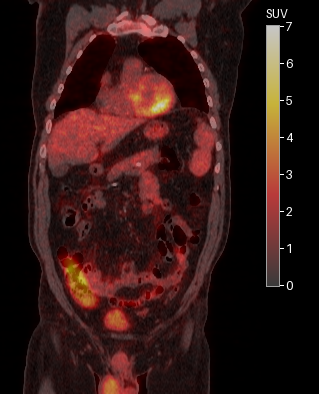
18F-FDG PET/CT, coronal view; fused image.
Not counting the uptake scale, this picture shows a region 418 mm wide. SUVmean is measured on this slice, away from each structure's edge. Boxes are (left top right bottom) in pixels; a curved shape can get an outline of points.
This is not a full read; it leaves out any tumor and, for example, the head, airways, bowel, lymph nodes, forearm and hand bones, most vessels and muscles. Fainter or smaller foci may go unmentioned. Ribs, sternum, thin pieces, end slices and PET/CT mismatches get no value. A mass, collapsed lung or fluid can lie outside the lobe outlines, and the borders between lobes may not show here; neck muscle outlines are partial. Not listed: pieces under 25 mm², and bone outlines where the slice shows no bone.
The plane lies in the front part of the trunk.
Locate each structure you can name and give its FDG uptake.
| Structure | Location | Uptake |
|---|---|---|
| bladder | (105 311 127 329) | SUV up to 3.9 here |
| gallbladder | (52 165 67 175) | mean SUV 0.6 |
| liver | (48 109 143 170) | mean SUV 2.0 |
| lower lobe of the left lung | (201 109 206 112) | - |
| middle lobe of the right lung | (54 75 100 117) | mean SUV 0.4 |
| upper lobe of the left lung | (138 38 206 108) | mean SUV 0.5 |
| upper lobe of the right lung | (67 36 113 80) | mean SUV 0.5 |
| pancreas | (107 146 157 179) | mean SUV 1.7 |
| spleen | (189 124 212 175) | mean SUV 2.0 |
| stomach with its contents | (142 120 168 140) and (89 163 103 173) | mean SUV 1.9 |
| heart muscle | (130 73 176 115) | mean SUV 2.6 |
| right atrium | (95 75 110 112) | mean SUV 1.2 |
| left ventricle | (139 79 169 110) | mean SUV 3.0 |
| right ventricle | (111 66 141 115) | mean SUV 1.6 |
| portal or splenic vein | (127 169 140 173) | - |
| pulmonary artery | (125 58 141 68) | mean SUV 1.5 |
| left clavicle | (142 15 154 25) | - |
| right clavicle | (116 11 127 20) | - |
| sternum | (118 21 149 35) | - |
| right ribs | (90 36 94 40) and (76 51 82 57) and (66 68 71 74) and (58 84 63 93) and (50 99 55 108) and (46 120 50 132) and (40 146 45 157) | - |
| left ribs | (160 26 167 37) and (177 38 183 42) and (191 51 195 57) and (197 64 203 70) and (203 79 207 87) and (207 98 211 106) and (210 118 215 128) and (216 143 220 149) and (215 163 218 172) | - |
There is also increased uptake at (66 265 86 294) (SUV up to 5.2 here), outside the named organs.